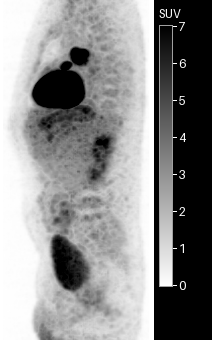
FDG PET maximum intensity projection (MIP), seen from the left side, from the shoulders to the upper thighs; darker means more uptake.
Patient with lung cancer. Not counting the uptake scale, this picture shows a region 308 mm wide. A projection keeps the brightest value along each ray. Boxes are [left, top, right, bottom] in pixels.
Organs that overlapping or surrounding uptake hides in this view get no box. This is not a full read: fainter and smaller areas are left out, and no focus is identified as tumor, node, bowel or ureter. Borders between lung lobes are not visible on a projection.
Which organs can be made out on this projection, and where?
[{"structure": "heart", "location": "[29, 63, 94, 110]", "uptake": "peak over SUV 7, where the scale ends"}, {"structure": "liver", "location": "[19, 94, 120, 193]", "uptake": "projected value about SUV 3.4"}, {"structure": "urinary bladder", "location": "[50, 234, 90, 295]", "uptake": "peak over SUV 7, where the scale ends"}, {"structure": "kidney region", "location": "[82, 130, 117, 190]", "uptake": "peak over SUV 7, where the scale ends"}]
Focal uptake at the level of the chest, at [68, 45, 91, 67]: peak over SUV 7, where the scale ends. There is a focus of increased uptake at the level of the chest (peak over SUV 7, where the scale ends), at [58, 60, 72, 70].
Further increased uptake at [60, 209, 69, 216] and [53, 216, 61, 223] (brightest of these: peak SUV 5.5 in this picture) lies outside the named organs, though on this projection it may overlap them.